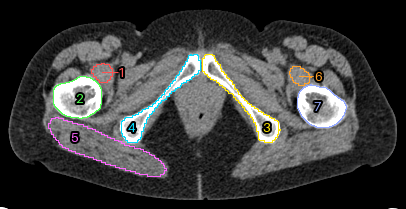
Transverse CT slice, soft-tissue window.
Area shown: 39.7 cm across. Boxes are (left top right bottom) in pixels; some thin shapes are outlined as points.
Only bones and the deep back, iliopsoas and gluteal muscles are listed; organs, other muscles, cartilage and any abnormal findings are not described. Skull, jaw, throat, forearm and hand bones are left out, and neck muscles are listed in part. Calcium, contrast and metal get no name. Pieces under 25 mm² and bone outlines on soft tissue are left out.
Pelvic level.
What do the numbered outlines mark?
1: right iliopsoas
2: right femur
3: left ischium and pubic bone
4: right ischium and pubic bone
5: right gluteus maximus
6: left iliopsoas
7: left femur
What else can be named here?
Left gluteus maximus: (236 126 351 177)